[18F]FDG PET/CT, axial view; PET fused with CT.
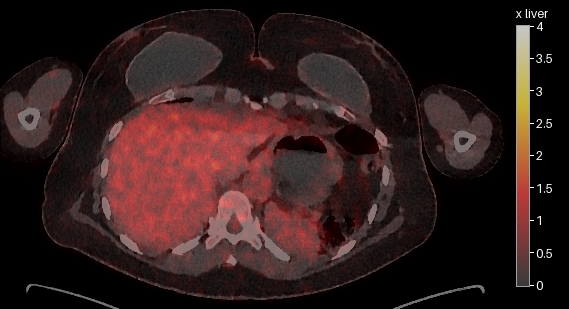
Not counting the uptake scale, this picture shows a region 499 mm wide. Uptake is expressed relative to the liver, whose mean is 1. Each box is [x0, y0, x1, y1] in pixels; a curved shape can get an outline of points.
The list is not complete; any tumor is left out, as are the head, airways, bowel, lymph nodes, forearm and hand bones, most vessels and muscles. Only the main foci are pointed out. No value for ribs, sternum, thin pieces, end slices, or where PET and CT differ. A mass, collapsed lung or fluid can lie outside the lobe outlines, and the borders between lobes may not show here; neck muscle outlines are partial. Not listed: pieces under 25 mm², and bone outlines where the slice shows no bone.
The slice passes through the abdomen.
| Structure | Location | Uptake |
|---|---|---|
| liver | [107, 100, 287, 245] | mean uptake on this slice 1.1 times the whole liver's mean |
| spleen | [264, 202, 320, 255] | about 0.8 x liver |
| stomach with its contents | [256, 131, 343, 207] | about 0.2 x liver |
| aorta | [242, 173, 269, 199] | about 0.8 x liver |
| left paraspinal muscles | [237, 245, 288, 276] | about 0.3 x liver |
| right paraspinal muscles | [172, 243, 228, 270] | about 0.3 x liver |
| left humerus | [454, 130, 476, 152] | about 0.1 x liver |
| right humerus | [18, 107, 39, 129] | about 0.1 x liver |
| sternum | [251, 103, 260, 108] | - |
| vertebrae (parts of two levels) | [206, 191, 261, 249] and [227, 257, 234, 262] | about 0.8 x liver |
| right ribs | [149, 89, 173, 102] and [109, 122, 122, 139] and [101, 158, 108, 176] and [101, 197, 110, 219] and outline 210,219 214,222 210,234 203,235 199,242 190,249 182,253 172,253 172,249 200,236 208,228 and [120, 234, 140, 253] | - |
| left ribs | [335, 106, 354, 119] and [375, 129, 387, 145] and [383, 166, 388, 184] and [369, 205, 376, 222] and outline 256,220 264,235 290,259 278,258 264,245 253,228 and [332, 240, 354, 259] | - |